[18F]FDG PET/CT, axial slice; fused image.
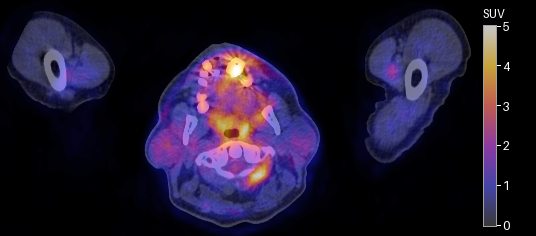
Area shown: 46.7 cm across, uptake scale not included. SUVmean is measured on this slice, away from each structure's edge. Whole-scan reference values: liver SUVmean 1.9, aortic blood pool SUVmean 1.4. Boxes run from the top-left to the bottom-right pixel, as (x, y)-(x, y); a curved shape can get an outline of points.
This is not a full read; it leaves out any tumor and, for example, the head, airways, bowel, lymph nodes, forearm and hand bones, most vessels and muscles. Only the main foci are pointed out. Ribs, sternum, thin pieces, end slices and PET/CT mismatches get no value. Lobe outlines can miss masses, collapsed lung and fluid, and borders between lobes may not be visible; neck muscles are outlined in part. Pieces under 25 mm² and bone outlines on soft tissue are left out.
Level of the upper cervical spine.
[{"structure": "left humerus", "location": "(405, 57)-(427, 99)", "uptake": "SUVmean about 0.4"}, {"structure": "right humerus", "location": "(44, 48)-(65, 90)", "uptake": "SUVmean about 0.5"}, {"structure": "cervical vertebrae (parts of two levels)", "location": "(238, 142)-(259, 163) and (196, 144)-(232, 176) and (230, 145)-(240, 156) and (261, 147)-(274, 155) and (241, 170)-(249, 175)", "uptake": "SUVmean about 1.8"}]
A focus of increased uptake lies at the level of the upper neck, left of the midline, next to the spine, at (247, 157)-(269, 185); peak over SUV 5, where the scale ends. There is a focus of increased uptake at the level of the upper neck, over 4 cm in front of the spine, near the midline (peak over SUV 5, where the scale ends), at (216, 52)-(260, 102). Increased uptake at the level of the upper neck, near the midline, next to the spine covers (209, 94)-(269, 148) (peak SUV 4.7 in this picture). Focal uptake at the level of the upper neck, over 4 cm in front of the spine, at (201, 59)-(215, 73): peak SUV 3.8 in this picture. There is a focus of increased uptake at the level of the upper neck, right of the midline, in front of the spine (peak SUV 3.2 in this picture), at (199, 93)-(205, 110).